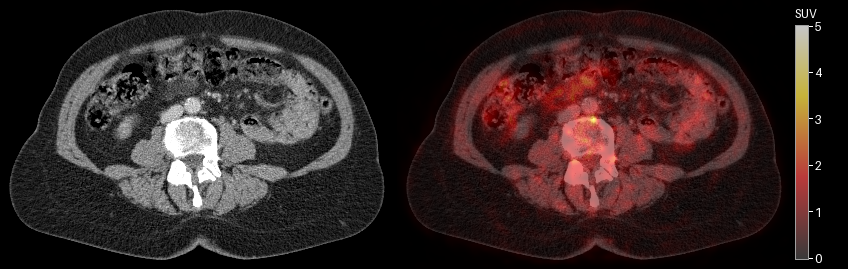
18F-FDG PET/CT, transverse slice; left: CT; right: fused PET/CT.
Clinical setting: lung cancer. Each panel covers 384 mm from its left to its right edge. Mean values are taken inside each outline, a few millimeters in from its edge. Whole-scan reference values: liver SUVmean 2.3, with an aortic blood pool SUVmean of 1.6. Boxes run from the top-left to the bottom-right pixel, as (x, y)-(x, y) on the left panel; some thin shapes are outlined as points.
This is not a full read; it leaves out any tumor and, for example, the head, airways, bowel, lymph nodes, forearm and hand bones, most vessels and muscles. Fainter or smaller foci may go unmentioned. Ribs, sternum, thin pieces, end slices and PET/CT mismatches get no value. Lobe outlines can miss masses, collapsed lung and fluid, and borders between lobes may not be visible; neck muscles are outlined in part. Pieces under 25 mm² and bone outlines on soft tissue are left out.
Abdomen.
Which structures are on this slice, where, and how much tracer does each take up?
Structures:
Aorta: (184, 98)-(200, 112)
Inferior vena cava: (161, 105)-(182, 121)
Left deep back muscles: (204, 172)-(262, 212); SUVmean about 0.8
Right deep back muscles: (124, 179)-(189, 212); SUVmean about 0.9
Left psoas: (217, 119)-(252, 160); SUVmean about 1.0
Right psoas: (133, 129)-(162, 168); SUVmean about 1.0
Vertebrae (parts of two levels): (165, 118)-(220, 176) and (167, 160)-(183, 183) and outline (183, 169) (189, 173) (191, 184) (196, 185) (202, 201) (199, 206) (193, 205) (193, 190) (189, 185) (177, 183) (178, 175) and (198, 169)-(214, 181); SUVmean about 1.5